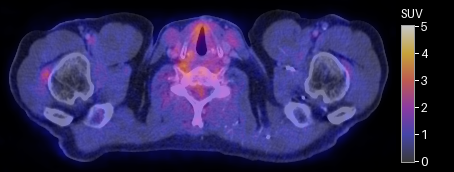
[18F]FDG PET/CT, axial view; fused image.
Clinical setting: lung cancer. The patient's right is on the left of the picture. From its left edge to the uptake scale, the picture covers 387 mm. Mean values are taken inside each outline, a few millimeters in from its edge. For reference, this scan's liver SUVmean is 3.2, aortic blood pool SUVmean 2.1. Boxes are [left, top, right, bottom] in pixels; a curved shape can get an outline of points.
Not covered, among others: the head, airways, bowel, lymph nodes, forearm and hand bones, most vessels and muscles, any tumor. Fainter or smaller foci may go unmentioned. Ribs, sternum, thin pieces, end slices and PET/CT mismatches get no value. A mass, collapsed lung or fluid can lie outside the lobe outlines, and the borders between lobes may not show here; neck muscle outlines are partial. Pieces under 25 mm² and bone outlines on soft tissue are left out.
Level of the lower cervical spine.
Anatomy and uptake:
Left lobe of the thyroid: [223, 43, 229, 52]
Left paraspinal muscles (part): [206, 108, 225, 127]; mean SUV 1.2
Right paraspinal muscles (part): [165, 102, 188, 124]; mean SUV 1.2
Left clavicle: [284, 102, 311, 126]; mean SUV 0.8
Right clavicle: [86, 103, 113, 126]; mean SUV 1.1
Left humerus: [305, 52, 349, 103]; mean SUV 0.5
Right humerus: [48, 53, 92, 105]; mean SUV 0.4
Left scapula: [328, 106, 354, 123]; mean SUV 0.5
Right scapula: [44, 108, 71, 125]; mean SUV 0.6
Cervical vertebrae (parts of two levels): outline 174,67 185,73 204,67 215,75 225,68 224,74 217,78 230,79 227,83 218,81 216,87 188,83 179,87 197,101 208,98 214,91 228,91 225,97 212,97 202,105 202,126 192,124 195,110 188,98 172,92 174,85 181,84 180,75 177,80 169,78 177,74 and [215, 87, 228, 90]; mean SUV 2.2